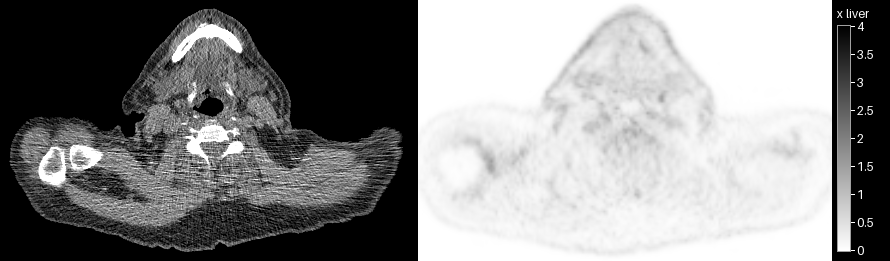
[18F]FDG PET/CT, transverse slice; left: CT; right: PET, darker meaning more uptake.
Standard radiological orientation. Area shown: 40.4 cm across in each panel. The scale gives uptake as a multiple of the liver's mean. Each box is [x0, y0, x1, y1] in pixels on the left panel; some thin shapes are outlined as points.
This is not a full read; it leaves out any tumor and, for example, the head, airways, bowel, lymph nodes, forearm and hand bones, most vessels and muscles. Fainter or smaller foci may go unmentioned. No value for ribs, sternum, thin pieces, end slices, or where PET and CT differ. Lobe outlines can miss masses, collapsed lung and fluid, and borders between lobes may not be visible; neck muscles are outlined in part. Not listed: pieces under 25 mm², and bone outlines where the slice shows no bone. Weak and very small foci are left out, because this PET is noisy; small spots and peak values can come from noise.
Level of the middle cervical spine.
Structures:
Right clavicle: [69, 147, 102, 168]; mean uptake 0.7 times the liver's
Right scapula: [39, 147, 64, 186]; mean uptake 0.1 times the liver's
Cervical vertebra: [187, 125, 242, 159]; mean uptake 1.0 times the liver's